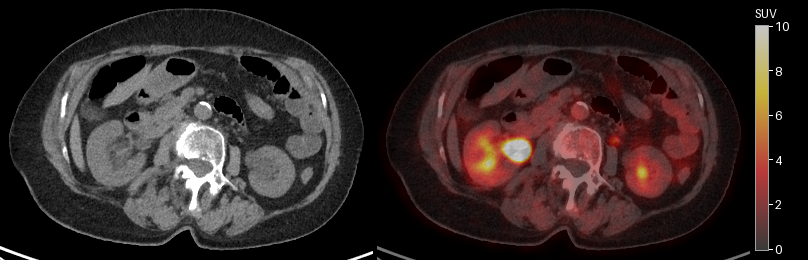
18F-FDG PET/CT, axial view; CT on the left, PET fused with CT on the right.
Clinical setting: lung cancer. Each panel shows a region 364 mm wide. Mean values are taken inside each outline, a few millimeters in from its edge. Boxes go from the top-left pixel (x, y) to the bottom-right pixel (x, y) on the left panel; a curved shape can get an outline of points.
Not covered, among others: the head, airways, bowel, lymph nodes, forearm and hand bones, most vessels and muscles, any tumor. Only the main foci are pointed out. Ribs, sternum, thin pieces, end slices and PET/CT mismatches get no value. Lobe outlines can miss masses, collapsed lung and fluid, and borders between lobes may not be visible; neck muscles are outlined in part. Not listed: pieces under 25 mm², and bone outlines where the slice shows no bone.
The slice passes through the abdomen.
Gallbladder at (82, 106) to (96, 119). The left kidney is at (247, 146) to (295, 196), SUVmean 3.0. Right kidney, (87, 120) to (146, 185), SUVmean 4.0. Liver: outline (148, 65) (149, 70) (143, 85) (123, 101) (114, 102) (117, 88) and (70, 118) to (84, 170). Pancreas, (153, 94) to (183, 121), SUVmean 1.8. Stomach (144, 55) to (198, 96): SUVmean 0.6. Aorta (194, 102) to (212, 119): SUVmean 2.4. Inferior vena cava at (174, 112) to (181, 117). The left deep back muscles are at (201, 191) to (256, 231), SUVmean 1.1. Right deep back muscles (127, 179) to (186, 226): SUVmean 1.2. Left psoas at (228, 147) to (238, 174). Right psoas (155, 136) to (168, 164): SUVmean 0.7. The vertebrae (parts of two levels) are at (177, 124) to (229, 208) and (186, 180) to (190, 187), SUVmean 2.2. Right rib at (63, 148) to (67, 159).
Increased uptake in or close to the left kidney lies at (259, 161) to (271, 186); peak SUV 8.0 in this picture. On PET there is increased uptake at (93, 134) to (155, 176), in or next to the right kidney (peak above SUV 10, the top of the scale).